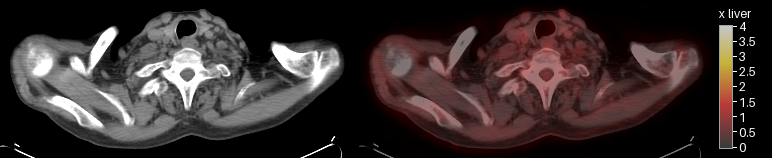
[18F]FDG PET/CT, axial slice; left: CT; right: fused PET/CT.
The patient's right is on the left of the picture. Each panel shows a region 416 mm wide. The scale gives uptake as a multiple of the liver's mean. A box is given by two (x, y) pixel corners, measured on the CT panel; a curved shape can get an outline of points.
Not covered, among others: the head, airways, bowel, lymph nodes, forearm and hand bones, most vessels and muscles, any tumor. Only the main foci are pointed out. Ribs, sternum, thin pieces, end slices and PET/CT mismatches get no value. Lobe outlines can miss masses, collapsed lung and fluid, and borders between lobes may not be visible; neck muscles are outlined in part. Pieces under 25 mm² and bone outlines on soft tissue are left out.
Level of the thoracic inlet.
| Structure | Location | Uptake |
|---|---|---|
| left thyroid lobe | (197, 20)-(208, 34) | - |
| right thyroid lobe | (164, 22)-(177, 39) | - |
| left deep back muscles | (194, 85)-(216, 113) | mean uptake 0.4 times the liver's |
| right deep back muscles | (159, 87)-(180, 115) | mean uptake 0.3 times the liver's |
| left clavicle | (274, 46)-(317, 75) | mean uptake 0.3 times the liver's |
| right clavicle | outline (109, 29) (113, 30) (112, 38) (89, 73) (85, 75) (86, 68) (90, 66) (94, 47) | - |
| right humerus | (29, 50)-(53, 76) | mean uptake 0.1 times the liver's |
| left scapula | (310, 53)-(331, 84) | - |
| right scapula | outline (55, 96) (73, 101) (101, 124) (80, 123) (72, 113) (47, 100) and (56, 58)-(85, 81) and (105, 95)-(129, 122) | mean uptake 0.5 times the liver's |
| vertebrae (parts of three levels) | (174, 48)-(200, 63) and outline (173, 61) (183, 65) (200, 63) (205, 69) (215, 68) (219, 74) (218, 77) (202, 80) (196, 86) (187, 108) (178, 87) (161, 74) (171, 67) and (155, 82)-(166, 95) | mean uptake 0.7 times the liver's |
| right ribs | (136, 62)-(166, 76) and (141, 78)-(158, 93) | - |
| left rib | (215, 64)-(230, 75) | - |